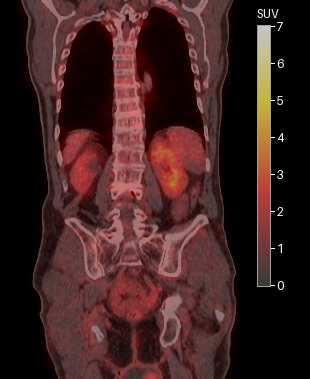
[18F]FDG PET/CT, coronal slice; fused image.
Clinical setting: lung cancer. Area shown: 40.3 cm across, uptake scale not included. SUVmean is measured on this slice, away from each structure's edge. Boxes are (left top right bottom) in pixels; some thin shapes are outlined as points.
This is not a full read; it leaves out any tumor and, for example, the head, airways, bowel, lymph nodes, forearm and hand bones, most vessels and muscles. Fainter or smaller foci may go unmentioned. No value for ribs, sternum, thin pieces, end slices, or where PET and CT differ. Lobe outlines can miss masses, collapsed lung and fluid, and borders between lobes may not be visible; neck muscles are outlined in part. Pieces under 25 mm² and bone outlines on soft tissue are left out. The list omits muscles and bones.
The plane lies in the back part of the trunk.
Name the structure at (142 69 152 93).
Aorta.
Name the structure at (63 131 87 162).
Liver, SUVmean 1.9.
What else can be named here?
Spleen: (167 128 204 173); SUVmean 1.7
Right lower lobe: (59 41 112 153); SUVmean 0.4
Right upper lobe: (70 23 110 53); SUVmean 0.5
Left lower lobe: (137 9 203 147); SUVmean 0.4
Right kidney: (69 152 94 188); SUVmean 2.2
Left kidney: (151 137 187 196); SUVmean 2.7